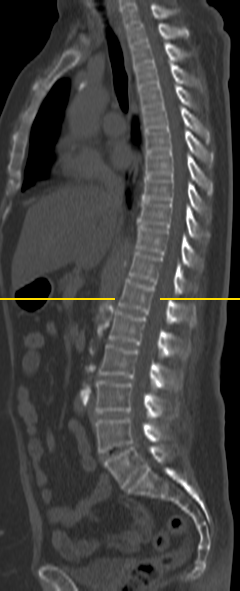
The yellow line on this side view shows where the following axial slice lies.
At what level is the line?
The line runs through the body of L1.
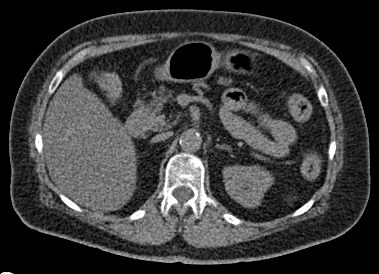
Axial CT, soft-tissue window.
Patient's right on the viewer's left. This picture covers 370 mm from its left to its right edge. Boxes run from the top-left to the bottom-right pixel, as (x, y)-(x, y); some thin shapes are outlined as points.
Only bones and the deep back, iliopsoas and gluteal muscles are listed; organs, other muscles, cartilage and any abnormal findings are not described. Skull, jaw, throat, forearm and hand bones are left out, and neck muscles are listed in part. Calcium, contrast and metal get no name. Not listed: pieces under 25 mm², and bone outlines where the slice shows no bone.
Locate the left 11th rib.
At (294, 200)-(313, 215).
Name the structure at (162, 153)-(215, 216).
L1 vertebra.
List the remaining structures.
Right 12th rib: (129, 211)-(144, 218)
Right 10th rib: (35, 134)-(41, 150)
Left 9th rib: (319, 86)-(327, 104)
Right 9th rib: (49, 71)-(61, 90)
Right 11th rib: (60, 196)-(79, 210)
Left 12th rib: (225, 214)-(239, 224)
Right deep back muscles: (115, 211)-(175, 241)
Left 10th rib: (329, 142)-(335, 156)
Left deep back muscles: (186, 211)-(245, 246)